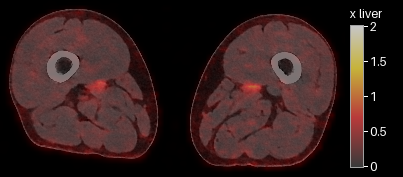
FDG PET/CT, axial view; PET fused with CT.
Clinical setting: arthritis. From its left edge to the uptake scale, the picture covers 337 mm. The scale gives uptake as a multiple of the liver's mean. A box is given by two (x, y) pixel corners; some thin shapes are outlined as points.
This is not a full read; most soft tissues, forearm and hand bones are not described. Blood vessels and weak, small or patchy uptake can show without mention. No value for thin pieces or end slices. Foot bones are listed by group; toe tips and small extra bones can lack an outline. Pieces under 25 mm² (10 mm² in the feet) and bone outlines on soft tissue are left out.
Thighs.
Anatomy and uptake:
- Left femur: (271, 49)-(302, 84); mean uptake 0.1 times the liver's
- Right femur: (47, 49)-(79, 81); mean uptake 0.1 times the liver's